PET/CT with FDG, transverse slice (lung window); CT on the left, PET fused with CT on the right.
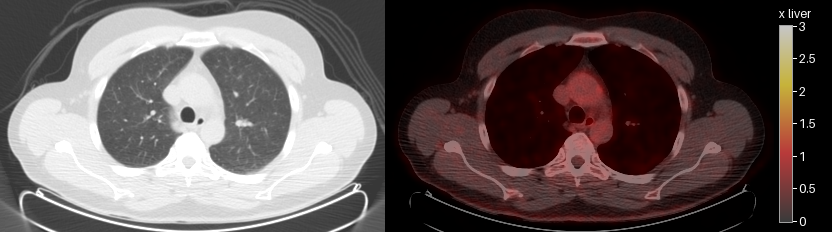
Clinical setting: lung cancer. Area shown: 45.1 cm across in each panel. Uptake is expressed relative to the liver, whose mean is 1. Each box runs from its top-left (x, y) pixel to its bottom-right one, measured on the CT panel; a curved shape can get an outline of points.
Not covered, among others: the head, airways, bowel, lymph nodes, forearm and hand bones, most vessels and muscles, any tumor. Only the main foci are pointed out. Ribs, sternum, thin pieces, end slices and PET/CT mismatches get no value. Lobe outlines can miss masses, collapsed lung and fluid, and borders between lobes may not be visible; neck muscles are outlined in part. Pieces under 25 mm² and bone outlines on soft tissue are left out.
The slice passes through the chest.
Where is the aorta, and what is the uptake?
At (180, 75) to (211, 106) and (201, 119) to (224, 143); about 0.7 x liver.
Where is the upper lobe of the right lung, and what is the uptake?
At (97, 46) to (192, 166); about 0.2 x liver.
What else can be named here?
Right scapula: outline (60, 141) (69, 143) (77, 161) (86, 170) (106, 179) (116, 188) (128, 190) (131, 195) (122, 194) (115, 198) (109, 184) (83, 170) (69, 153) (56, 149) (55, 146)
Left scapula: outline (321, 142) (328, 144) (330, 151) (317, 153) (305, 168) (279, 181) (272, 188) (269, 198) (257, 196) (258, 193) (268, 189) (285, 175) (303, 167)
Right ribs: (132, 47) to (143, 56) and (95, 78) to (106, 97) and (90, 123) to (99, 148) and (162, 149) to (175, 163) and (112, 166) to (142, 175)
Sternum: (179, 32) to (216, 46)
Left paraspinal muscles: (193, 176) to (220, 196); about 0.3 x liver
Lower lobe of the left lung: outline (210, 147) (224, 160) (249, 173) (233, 173) (217, 165) (211, 159)
Left ribs: (254, 50) to (267, 61) and (289, 87) to (298, 110) and (283, 132) to (294, 155) and outline (205, 153) (225, 172) (241, 176) (266, 175) (260, 181) (253, 183) (229, 179) (204, 163)
Upper lobe of the left lung: (201, 46) to (291, 173); about 0.2 x liver
Vertebrae (parts of two levels): (176, 133) to (204, 155) and outline (178, 151) (185, 153) (181, 163) (187, 170) (196, 162) (193, 155) (199, 155) (200, 162) (210, 168) (217, 178) (212, 179) (199, 172) (187, 176) (178, 170) (157, 175) (158, 170) (177, 159) and (186, 177) to (190, 185)
Right paraspinal muscles: (154, 174) to (184, 196); about 0.3 x liver